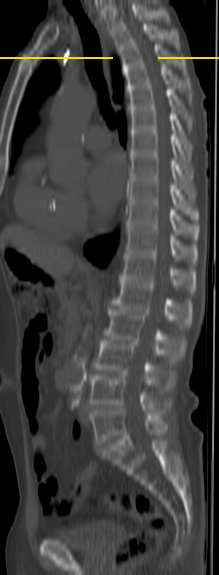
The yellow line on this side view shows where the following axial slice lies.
Level: T3.
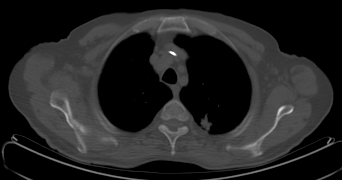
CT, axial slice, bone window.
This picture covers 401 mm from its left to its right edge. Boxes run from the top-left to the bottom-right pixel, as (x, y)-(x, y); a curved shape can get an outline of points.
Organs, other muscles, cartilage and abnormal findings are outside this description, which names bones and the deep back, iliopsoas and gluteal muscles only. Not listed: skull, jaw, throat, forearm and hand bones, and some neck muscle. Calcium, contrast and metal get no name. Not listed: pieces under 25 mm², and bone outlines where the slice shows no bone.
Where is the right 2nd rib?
At (99, 36)-(123, 67).
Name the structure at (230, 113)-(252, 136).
Left 3rd rib.
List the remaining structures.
Left scapula: outline (288, 104) (292, 105) (292, 111) (283, 115) (265, 137) (261, 153) (255, 155) (248, 149) (228, 147) (253, 142) (273, 124) (277, 109)
Right deep back muscles: (143, 133)-(168, 150)
Sternum: (158, 16)-(189, 32)
Right scapula: outline (54, 91) (67, 96) (74, 115) (81, 122) (96, 126) (115, 142) (96, 139) (86, 134) (85, 150) (81, 151) (64, 114) (50, 104)
T3 vertebra: (161, 100)-(187, 121) and outline (159, 126) (165, 127) (172, 132) (178, 129) (187, 129) (185, 133) (175, 139) (173, 153) (171, 153) (172, 147) (168, 138) (159, 130)
Left 2nd rib: (223, 37)-(236, 50)
Left deep back muscles: (177, 136)-(201, 152)
Right 3rd rib: (97, 112)-(117, 132)